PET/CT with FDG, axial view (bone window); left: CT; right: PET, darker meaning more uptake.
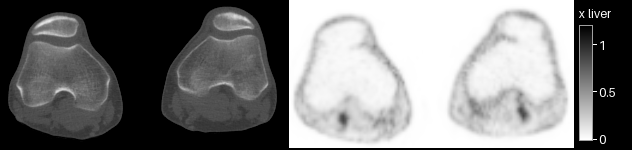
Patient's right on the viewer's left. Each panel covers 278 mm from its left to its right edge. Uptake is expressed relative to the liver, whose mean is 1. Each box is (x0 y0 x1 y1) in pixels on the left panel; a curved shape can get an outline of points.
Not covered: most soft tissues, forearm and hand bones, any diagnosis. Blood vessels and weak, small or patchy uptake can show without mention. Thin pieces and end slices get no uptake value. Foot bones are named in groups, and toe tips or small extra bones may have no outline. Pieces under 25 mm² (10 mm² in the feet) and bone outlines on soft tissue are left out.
At or near the knees.
Anatomy and uptake:
Left femur: (177 34 267 100); mean uptake 0.1 times the liver's
Right femur: (16 40 109 111); mean uptake 0.1 times the liver's
Left patella: (213 11 253 31); mean uptake 0.1 times the liver's
Right patella: (32 16 78 38); mean uptake 0.1 times the liver's